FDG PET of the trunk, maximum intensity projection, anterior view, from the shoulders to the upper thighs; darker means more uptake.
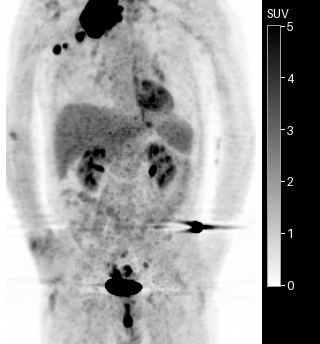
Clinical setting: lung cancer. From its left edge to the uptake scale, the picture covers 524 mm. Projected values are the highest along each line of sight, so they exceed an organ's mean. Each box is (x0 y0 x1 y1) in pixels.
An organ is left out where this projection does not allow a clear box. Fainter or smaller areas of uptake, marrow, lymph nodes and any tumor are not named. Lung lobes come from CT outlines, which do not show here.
Left thyroid lobe (127 0 141 26): projected value about SUV 2.4. Heart, (107 73 177 122), peak above SUV 5, the top of the scale. Liver, (51 102 161 182), projected value about SUV 2.8. Spleen, (153 118 196 161), projected value about SUV 2.5. Left kidney (142 139 179 201): peak above SUV 5, the top of the scale. Right kidney, (73 142 110 201), peak above SUV 5, the top of the scale. Urinary bladder (104 265 143 299): peak above SUV 5, the top of the scale.
Increased uptake at the levels from the lower neck down to the chest, right of the midline covers (74 0 124 42) (peak above SUV 5, the top of the scale). Focal uptake in the chest, right of the midline, at (52 44 61 54): peak above SUV 5, the top of the scale. Focal uptake in the chest, right of the midline, at (62 43 68 50): peak above SUV 5, the top of the scale.
Further areas of uptake project over the abdomen or pelvis at (184 220 214 233), (122 302 133 327), (123 265 132 276) and (125 296 131 297); brightest of these: peak above SUV 5, the top of the scale.